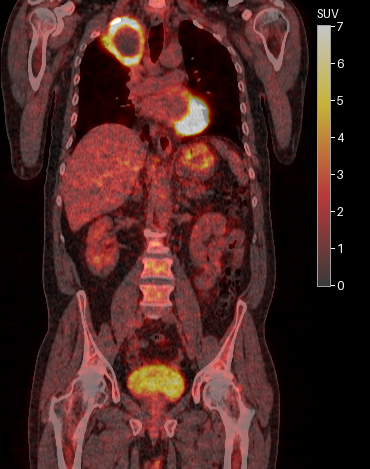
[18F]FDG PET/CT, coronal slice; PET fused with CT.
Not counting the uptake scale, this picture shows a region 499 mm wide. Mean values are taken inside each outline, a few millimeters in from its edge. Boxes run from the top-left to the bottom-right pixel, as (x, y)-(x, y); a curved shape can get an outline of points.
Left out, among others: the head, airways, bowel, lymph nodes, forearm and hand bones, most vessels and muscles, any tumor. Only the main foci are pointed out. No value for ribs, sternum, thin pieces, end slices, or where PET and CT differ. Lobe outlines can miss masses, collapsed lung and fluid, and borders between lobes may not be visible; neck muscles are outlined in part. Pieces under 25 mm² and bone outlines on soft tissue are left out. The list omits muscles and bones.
The plane lies in the middle of the trunk.
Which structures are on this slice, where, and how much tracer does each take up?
On this slice:
Left adrenal gland: (177, 193)-(189, 207)
Right adrenal gland: (130, 180)-(142, 200)
Urinary bladder: (127, 368)-(182, 400); peak SUV 6.3 in this picture
Right kidney: (85, 216)-(118, 275); SUVmean 2.1, similar to the liver
Liver: (63, 124)-(144, 230) and (149, 169)-(152, 172); SUVmean 2.0
Left lower lobe: outline (219, 120) (231, 120) (234, 122) (237, 126) (237, 140) (243, 149) (234, 140) (222, 134) (200, 134) (208, 124) (213, 124) and (182, 135)-(194, 142); SUVmean 0.2, well below the liver
Right lower lobe: outline (130, 111) (133, 111) (137, 118) (130, 127) (119, 123) (100, 123) (84, 132) (74, 145) (77, 138) (77, 116) (83, 116) (84, 114) (123, 114) and (141, 126)-(149, 140); SUVmean 0.6, well below the liver
Right middle lobe: (79, 86)-(132, 115); SUVmean 0.5, well below the liver
Left upper lobe: (179, 21)-(240, 125); SUVmean 0.5, well below the liver
Right upper lobe: (80, 39)-(126, 89); SUVmean 0.4, well below the liver
Pancreas: (190, 184)-(213, 198); SUVmean 1.3, below the liver
Spleen: outline (210, 139) (221, 141) (226, 144) (230, 152) (234, 152) (243, 167) (243, 172) (246, 174) (246, 181) (243, 183) (238, 181) (237, 174) (230, 170) (227, 159) (219, 155); SUVmean 1.3, below the liver
Stomach: (176, 144)-(213, 179); SUVmean 2.6, above the liver
Myocardium: (179, 105)-(204, 134); above SUV 7, the top of the scale
Left atrium: (143, 92)-(187, 123); SUVmean 1.9, similar to the liver
Left ventricle: (182, 114)-(189, 123)
Aorta: (154, 163)-(170, 224) and (160, 49)-(182, 67); SUVmean 1.6, below the liver
Left iliac vein: (162, 311)-(175, 324); SUVmean 1.1, below the liver
Left external iliac vein: (185, 343)-(194, 357)
Right iliac vein: (129, 311)-(140, 335); SUVmean 1.6, below the liver
Inferior vena cava: (151, 126)-(156, 134)
Portal and splenic vein: (185, 188)-(192, 196)
Pulmonary artery: (132, 69)-(182, 93); SUVmean 1.5, below the liver
An area of increased uptake lies in the chest, right of the midline, next to the right upper lobe, covering (97, 15)-(145, 78); peak above SUV 7, the top of the scale.